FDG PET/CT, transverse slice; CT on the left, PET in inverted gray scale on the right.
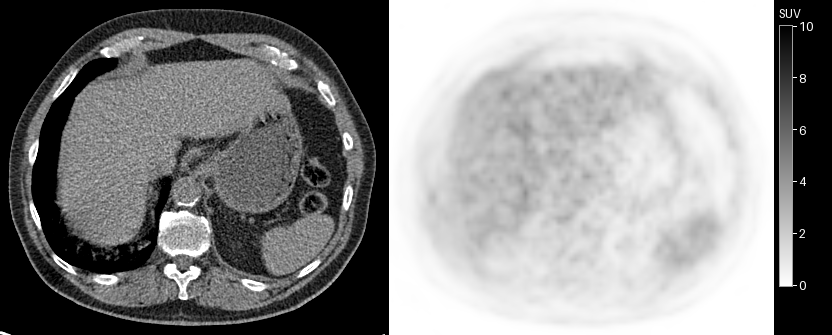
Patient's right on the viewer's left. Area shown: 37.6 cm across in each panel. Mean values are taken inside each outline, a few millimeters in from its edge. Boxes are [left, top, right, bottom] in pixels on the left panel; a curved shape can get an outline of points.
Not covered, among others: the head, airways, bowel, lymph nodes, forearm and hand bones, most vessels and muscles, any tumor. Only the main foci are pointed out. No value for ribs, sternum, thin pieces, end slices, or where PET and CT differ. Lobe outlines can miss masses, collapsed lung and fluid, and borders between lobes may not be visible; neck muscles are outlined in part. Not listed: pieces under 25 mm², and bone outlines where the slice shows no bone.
Level of the lung bases and upper abdomen.
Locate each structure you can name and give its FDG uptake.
The liver is at [58, 58, 270, 245], mean SUV 2.6. The lower lobe of the right lung is at outline 67,87 79,89 71,97 60,127 51,194 57,223 62,227 65,240 63,251 72,257 82,255 95,261 114,260 124,252 133,254 146,249 154,238 150,253 139,265 128,270 94,271 72,265 55,253 44,234 32,194 32,172 40,146 41,127 50,107 and [157, 190, 166, 211], mean SUV 1.1. The middle lobe of the right lung is at outline 103,58 113,58 113,65 95,72 79,88 69,86 86,64. The spleen is at [263, 214, 334, 276], mean SUV 2.4. The stomach with its contents is at [207, 84, 302, 213], mean SUV 1.2. Aorta, [171, 177, 200, 205], mean SUV 2.4. IVC, [151, 152, 174, 177], mean SUV 2.8. Left paraspinal muscles, [191, 274, 256, 306], mean SUV 0.9. Right paraspinal muscles, [104, 272, 174, 302], mean SUV 1.0. The vertebrae (parts of two levels) are at [161, 210, 193, 228] and [169, 246, 206, 256] and [164, 264, 174, 273] and [191, 266, 199, 274] and outline 174,269 180,274 189,271 197,274 194,279 185,284 186,299 178,297 180,286 173,277 166,274. Right ribs at [54, 69, 76, 97] and [29, 140, 37, 162] and [30, 201, 39, 226] and [52, 254, 74, 273] and [94, 275, 116, 283]. Left ribs: [318, 81, 334, 103] and [343, 132, 351, 148] and [344, 186, 351, 208] and [298, 260, 319, 276] and [243, 280, 266, 290].